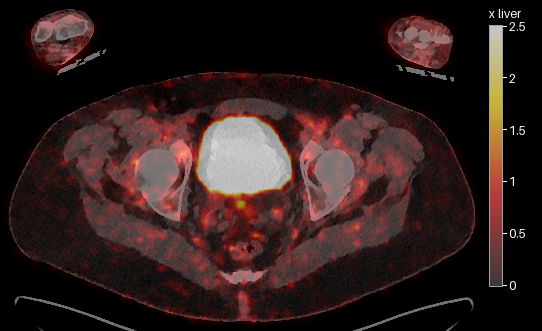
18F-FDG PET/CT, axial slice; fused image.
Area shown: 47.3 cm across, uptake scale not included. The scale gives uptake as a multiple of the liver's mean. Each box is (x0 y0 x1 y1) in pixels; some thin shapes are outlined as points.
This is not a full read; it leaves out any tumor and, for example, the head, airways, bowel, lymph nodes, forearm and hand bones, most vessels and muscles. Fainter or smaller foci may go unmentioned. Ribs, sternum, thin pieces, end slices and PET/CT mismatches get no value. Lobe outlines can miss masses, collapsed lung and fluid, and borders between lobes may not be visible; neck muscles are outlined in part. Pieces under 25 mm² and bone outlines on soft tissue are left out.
Pelvic level.
[{"structure": "urinary bladder", "location": "(207 118 281 195)", "uptake": "peak over 2.5 x liver, where the scale ends"}, {"structure": "left external iliac or femoral artery", "location": "(315 122 326 133)"}, {"structure": "right external iliac or femoral artery", "location": "(164 122 177 131)"}, {"structure": "left external iliac or femoral vein", "location": "(300 126 316 144)"}, {"structure": "right external iliac or femoral vein", "location": "(177 126 188 139)"}, {"structure": "left gluteus maximus", "location": "outline 395,206 402,209 402,222 393,235 335,256 296,281 273,284 270,279 272,269 293,248 326,229", "uptake": "mean uptake 0.2 times the liver's"}, {"structure": "right gluteus maximus", "location": "outline 92,206 114,209 176,234 208,260 219,281 214,287 198,284 137,248 106,238 90,222", "uptake": "mean uptake 0.2 times the liver's"}, {"structure": "left gluteus medius", "location": "(361 160 406 213)", "uptake": "mean uptake 0.3 times the liver's"}, {"structure": "right gluteus medius", "location": "(76 154 115 205)", "uptake": "mean uptake 0.3 times the liver's"}, {"structure": "left gluteus minimus", "location": "outline 378,146 383,149 379,175 362,198 350,204 350,194 363,179 370,157", "uptake": "mean uptake 0.5 times the liver's"}, {"structure": "right gluteus minimus", "location": "outline 110,163 137,192 139,201 133,201 113,184 109,176"}, {"structure": "left iliopsoas", "location": "(324 119 365 145)", "uptake": "mean uptake 0.3 times the liver's"}, {"structure": "right iliopsoas", "location": "(130 119 163 142)", "uptake": "mean uptake 0.4 times the liver's"}, {"structure": "left ilium and acetabulum", "location": "(299 141 350 220)", "uptake": "mean uptake 0.3 times the liver's"}, {"structure": "right ilium and acetabulum", "location": "(142 141 192 221)", "uptake": "mean uptake 0.5 times the liver's"}, {"structure": "coccyx or lowest sacrum", "location": "(225 271 261 283)"}, {"structure": "left femur", "location": "(314 147 356 190)", "uptake": "mean uptake 0.1 times the liver's"}, {"structure": "right femur", "location": "(133 147 178 192)", "uptake": "mean uptake 0.1 times the liver's"}]